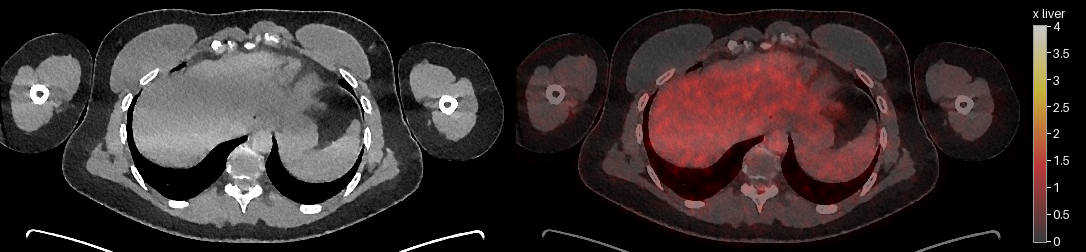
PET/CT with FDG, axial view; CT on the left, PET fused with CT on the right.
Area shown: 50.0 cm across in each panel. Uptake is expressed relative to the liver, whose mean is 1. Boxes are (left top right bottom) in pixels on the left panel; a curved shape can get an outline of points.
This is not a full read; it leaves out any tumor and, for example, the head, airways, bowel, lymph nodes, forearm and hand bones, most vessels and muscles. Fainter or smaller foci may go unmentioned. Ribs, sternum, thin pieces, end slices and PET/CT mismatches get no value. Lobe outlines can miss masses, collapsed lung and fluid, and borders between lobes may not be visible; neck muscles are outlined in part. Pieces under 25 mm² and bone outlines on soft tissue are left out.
Lower chest and upper abdomen.
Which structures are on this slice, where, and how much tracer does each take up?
Structures:
- Liver: (132 50 311 169); mean uptake on this slice 1.0 times the whole liver's mean
- Left lower lobe: outline 273,141 281,169 293,181 302,184 326,185 340,181 356,166 361,156 361,160 352,180 340,192 320,203 299,203 284,195 270,180 267,159; mean uptake 0.3 times the liver's
- Right lower lobe: outline 130,104 132,147 144,161 159,170 175,173 194,170 219,145 243,140 229,151 225,166 209,186 189,198 167,198 144,180 133,163 127,143; mean uptake 0.2 times the liver's
- Spleen: (281 121 360 183); mean uptake 0.7 times the liver's
- Stomach: (275 110 318 150); mean uptake 0.7 times the liver's
- Myocardium: (303 77 314 88)
- Aorta: (252 131 272 152); mean uptake 0.9 times the liver's
- Inferior vena cava: (221 119 241 138); mean uptake 1.0 times the liver's
- Left deep back muscles: (248 197 300 225); mean uptake 0.2 times the liver's
- Right deep back muscles: (189 194 239 222); mean uptake 0.2 times the liver's
- Left humerus: (439 95 458 113); mean uptake 0.2 times the liver's
- Right humerus: (29 84 48 103); mean uptake 0.2 times the liver's
- Vertebrae (parts of two levels): (233 148 258 160) and (226 184 238 190) and (249 184 261 192) and (226 190 260 212)
- Right ribs: (140 69 157 85) and (121 94 131 111) and (120 125 126 144) and (132 166 146 190) and (169 200 188 207)
- Left ribs: (341 71 357 87) and (361 97 370 113) and (365 129 370 148) and (343 174 359 196) and (300 205 319 213)